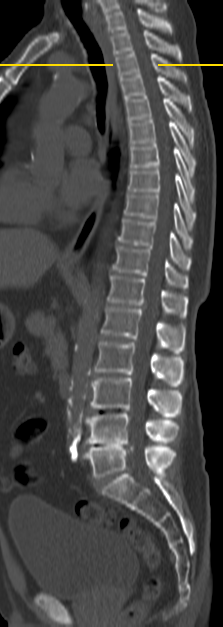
Sagittal CT along the spine; the yellow line, broken over the vertebra, marks the level of the next picture.
Level: T3.
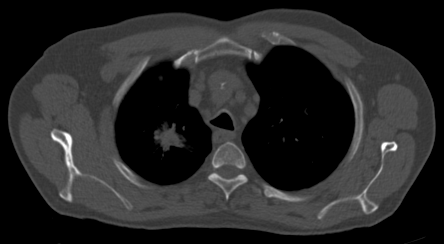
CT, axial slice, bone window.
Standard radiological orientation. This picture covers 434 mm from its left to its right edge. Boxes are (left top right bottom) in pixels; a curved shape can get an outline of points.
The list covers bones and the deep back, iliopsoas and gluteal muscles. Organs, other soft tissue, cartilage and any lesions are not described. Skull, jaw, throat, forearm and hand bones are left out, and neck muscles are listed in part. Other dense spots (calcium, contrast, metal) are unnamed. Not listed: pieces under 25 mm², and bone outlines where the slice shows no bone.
T3 at (212 142 245 167) and (208 173 247 198). The left rib 2 is at (269 33 294 44). Left rib 3: outline 346,79 350,80 362,105 362,130 356,150 350,159 355,133 355,108. Left rib 4 at (261 184 302 199). Right rib 1 at (175 57 182 66). Right rib 2 at outline 146,57 148,59 145,66 126,87 115,106 114,99 121,85. Right rib 3: (114 159 143 187). Sternum at (195 37 251 62). Left scapula: outline 385,141 393,141 397,147 385,154 382,169 367,190 368,198 377,205 376,209 366,213 357,201 343,200 318,217 319,212 335,198 355,196 367,186 381,166 381,144. Right scapula at outline 53,129 70,134 76,166 85,174 101,178 129,207 112,191 95,182 84,182 82,176 75,177 71,184 71,200 60,195 67,182 67,172 63,149 50,135. Left paraspinal muscles at (232 187 265 210). Right paraspinal muscles at (186 185 222 209).